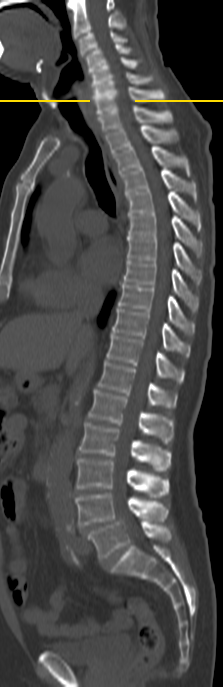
Sagittal CT along the spine; the yellow line, broken over the vertebra, marks the level of the next picture.
The line runs through the body of C7.
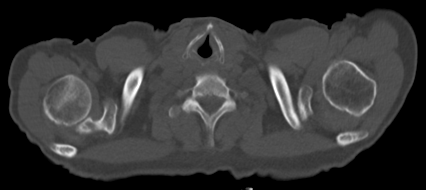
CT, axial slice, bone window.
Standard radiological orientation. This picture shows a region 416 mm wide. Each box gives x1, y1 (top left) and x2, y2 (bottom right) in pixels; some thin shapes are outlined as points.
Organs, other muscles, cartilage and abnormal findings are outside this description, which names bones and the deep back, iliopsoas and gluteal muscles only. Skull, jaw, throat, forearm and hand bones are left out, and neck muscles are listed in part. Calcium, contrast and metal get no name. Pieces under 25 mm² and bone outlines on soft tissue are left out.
The C7 vertebra is at outline 204,75 216,75 224,80 229,87 229,97 235,103 235,108 225,111 216,120 212,145 201,115 196,111 185,111 185,101 193,90 188,89 181,96 176,94 177,90 195,86 196,77 and x1=234 y1=92 x2=247 y2=97. Part of T1: x1=168 y1=103 x2=184 y2=116. Left clavicle: outline 268,63 280,69 303,129 294,128 284,116 269,76. Right clavicle: x1=121 y1=65 x2=144 y2=121. Left humerus: x1=322 y1=59 x2=376 y2=116. Right humerus at x1=43 y1=75 x2=91 y2=127. Left scapula at x1=296 y1=89 x2=314 y2=125 and x1=337 y1=131 x2=365 y2=146. Right scapula at x1=72 y1=104 x2=116 y2=135 and x1=51 y1=143 x2=76 y2=157. The left deep back muscles (part) are at x1=216 y1=115 x2=243 y2=143. Right deep back muscles (part) at x1=173 y1=115 x2=200 y2=143.